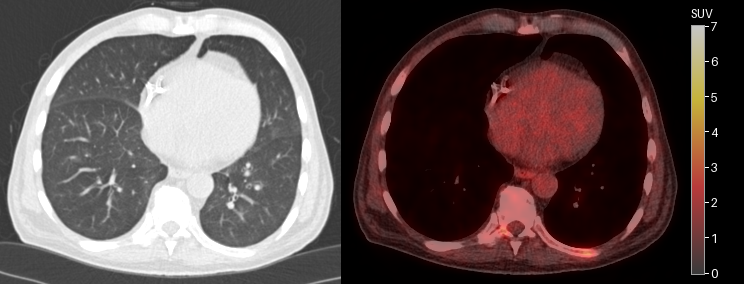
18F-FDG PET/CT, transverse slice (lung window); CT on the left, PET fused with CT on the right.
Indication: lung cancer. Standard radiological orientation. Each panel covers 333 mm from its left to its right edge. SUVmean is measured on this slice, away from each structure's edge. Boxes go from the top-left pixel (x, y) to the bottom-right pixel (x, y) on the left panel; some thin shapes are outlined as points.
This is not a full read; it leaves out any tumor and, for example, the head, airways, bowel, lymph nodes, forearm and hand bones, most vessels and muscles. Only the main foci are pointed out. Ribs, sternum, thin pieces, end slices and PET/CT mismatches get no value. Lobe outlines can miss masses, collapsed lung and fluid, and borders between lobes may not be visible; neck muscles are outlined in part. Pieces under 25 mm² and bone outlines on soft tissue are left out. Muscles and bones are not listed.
Chest.
[{"structure": "left lower lobe", "location": "(199, 133) to (301, 247)", "uptake": "SUVmean 0.4"}, {"structure": "right lower lobe", "location": "(42, 97) to (167, 239)", "uptake": "SUVmean 0.4"}, {"structure": "right middle lobe", "location": "(49, 34) to (195, 107)", "uptake": "SUVmean 0.3"}, {"structure": "left upper lobe", "location": "outline (219, 34) (258, 40) (275, 57) (292, 85) (301, 132) (274, 136) (250, 149) (262, 124) (263, 100) (259, 88) (232, 56) (213, 50) (199, 58) (197, 56) (203, 40)", "uptake": "SUVmean 0.3"}, {"structure": "myocardium", "location": "outline (231, 77) (249, 80) (258, 88) (262, 115) (252, 144) (239, 155) (222, 158) (219, 151) (235, 145) (250, 127) (253, 118) (250, 91) (242, 85) (233, 85) (207, 109) (189, 116) (188, 113) (197, 100)", "uptake": "SUVmean 1.2"}, {"structure": "left atrium", "location": "(176, 130) to (218, 164)", "uptake": "SUVmean 1.6"}, {"structure": "right atrium", "location": "(137, 88) to (182, 152)", "uptake": "SUVmean 1.7"}, {"structure": "left ventricle", "location": "(186, 86) to (252, 150)", "uptake": "SUVmean 1.7"}, {"structure": "right ventricle", "location": "(165, 62) to (235, 116)", "uptake": "SUVmean 1.6"}, {"structure": "aorta", "location": "(186, 173) to (213, 198)", "uptake": "SUVmean 1.8"}]